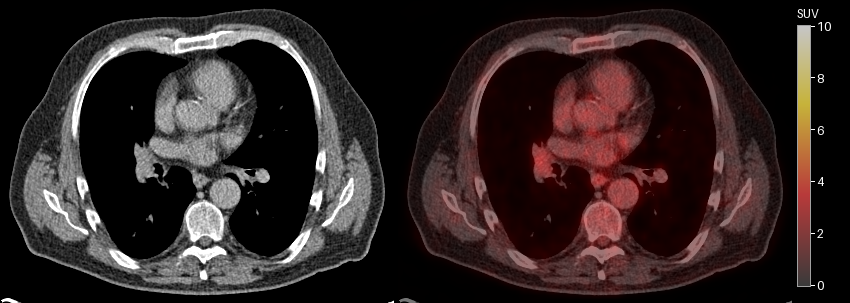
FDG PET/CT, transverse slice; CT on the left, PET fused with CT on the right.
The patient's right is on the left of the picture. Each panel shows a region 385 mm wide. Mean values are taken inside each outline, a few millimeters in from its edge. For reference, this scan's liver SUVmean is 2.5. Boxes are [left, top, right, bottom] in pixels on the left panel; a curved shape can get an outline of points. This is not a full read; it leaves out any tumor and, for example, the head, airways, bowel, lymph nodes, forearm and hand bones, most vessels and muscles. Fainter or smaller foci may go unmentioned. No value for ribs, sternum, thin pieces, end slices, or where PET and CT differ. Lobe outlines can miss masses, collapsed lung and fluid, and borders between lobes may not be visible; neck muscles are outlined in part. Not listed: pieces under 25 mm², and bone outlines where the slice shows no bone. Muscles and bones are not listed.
Thoracic level.
Structures:
Left lower lobe: [230, 163, 313, 255] and [227, 160, 236, 164]; SUVmean 0.6, well below the liver
Right lower lobe: [104, 168, 196, 258]; SUVmean 0.7, well below the liver
Right middle lobe: [96, 77, 157, 173]; SUVmean 0.6, well below the liver
Left upper lobe: [220, 40, 317, 167]; SUVmean 0.6, well below the liver
Right upper lobe: outline 133,52 165,55 185,64 167,71 159,82 132,76 124,79 103,106 95,128 95,145 115,171 134,174 131,187 115,210 103,219 96,210 81,162 81,108 93,77 107,63; SUVmean 0.5, well below the liver
Left atrium: [177, 135, 216, 164]; SUVmean 2.4, similar to the liver
Right atrium: [153, 83, 176, 124]; SUVmean 1.9, below the liver
Aorta: [175, 99, 214, 128] and [209, 177, 240, 208]; SUVmean 2.4, similar to the liver
Junction of the right ventricular outflow tract and the main pulmonary artery: [190, 62, 236, 107]; SUVmean 2.0, below the liver
Pulmonary artery: [258, 172, 268, 181]